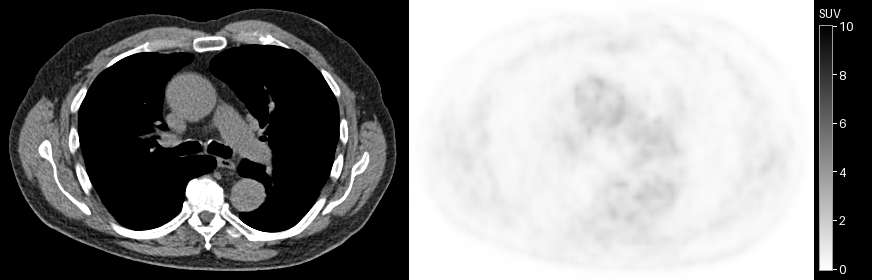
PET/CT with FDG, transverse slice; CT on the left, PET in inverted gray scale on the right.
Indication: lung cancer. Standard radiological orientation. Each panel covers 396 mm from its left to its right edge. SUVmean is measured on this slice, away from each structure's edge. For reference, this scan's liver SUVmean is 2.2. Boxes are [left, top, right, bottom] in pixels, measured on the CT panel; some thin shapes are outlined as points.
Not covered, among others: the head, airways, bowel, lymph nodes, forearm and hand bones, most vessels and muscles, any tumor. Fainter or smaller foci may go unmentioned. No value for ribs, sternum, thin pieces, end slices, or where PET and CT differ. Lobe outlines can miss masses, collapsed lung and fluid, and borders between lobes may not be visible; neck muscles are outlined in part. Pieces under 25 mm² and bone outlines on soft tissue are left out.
The slice passes through the chest.
The left lower lobe is at [238, 159, 326, 232], SUVmean about 0.5, well below the liver. The right lower lobe is at [105, 156, 215, 229], SUVmean about 0.4, well below the liver. The left upper lobe is at [210, 45, 338, 175], SUVmean about 0.3, well below the liver. Right upper lobe, [78, 53, 192, 206], SUVmean about 0.4, well below the liver. The aorta is at [167, 74, 215, 119] and [230, 177, 265, 212], SUVmean about 1.5, below the liver. Pulmonary artery, [215, 106, 271, 162], SUVmean about 1.5, below the liver. The left deep back muscles are at [213, 233, 251, 252], SUVmean about 0.9. Right deep back muscles, [166, 230, 201, 249], SUVmean about 0.9. The left scapula is at outline 365,153 368,155 367,165 354,177 346,197 323,213 331,202 343,196 350,184 352,168. Right scapula at outline 44,141 50,144 56,177 61,187 74,199 83,203 89,210 88,214 59,187 51,163 39,152 39,147. Sternum at [193, 37, 226, 51]. Vertebrae (parts of two levels) at [190, 179, 221, 212] and [189, 214, 200, 224] and [210, 214, 223, 226] and [190, 223, 223, 241] and [229, 228, 238, 235]. Right ribs: [107, 43, 149, 67] and [72, 89, 85, 112] and [69, 130, 78, 152] and [77, 166, 90, 193] and outline 184,203 189,209 189,215 174,228 158,236 133,237 121,234 113,227 116,225 127,231 155,230 173,221 183,211. Left ribs: [266, 38, 287, 47] and [323, 72, 338, 95] and [339, 120, 347, 142] and [331, 156, 342, 178] and outline 321,199 320,208 306,226 286,237 250,239 221,213 226,204 228,210 250,228 265,234 279,233 293,228.